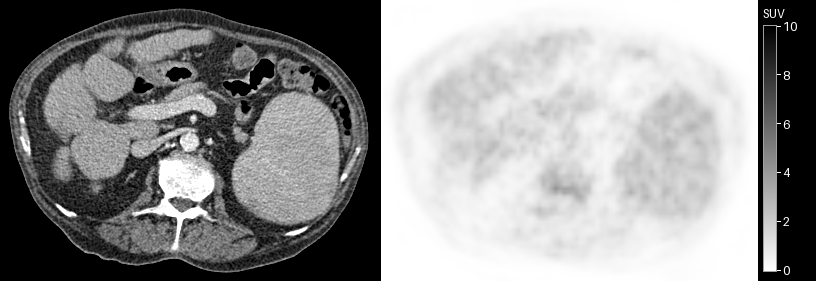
[18F]FDG PET/CT, axial slice; CT on the left, PET in inverted gray scale on the right.
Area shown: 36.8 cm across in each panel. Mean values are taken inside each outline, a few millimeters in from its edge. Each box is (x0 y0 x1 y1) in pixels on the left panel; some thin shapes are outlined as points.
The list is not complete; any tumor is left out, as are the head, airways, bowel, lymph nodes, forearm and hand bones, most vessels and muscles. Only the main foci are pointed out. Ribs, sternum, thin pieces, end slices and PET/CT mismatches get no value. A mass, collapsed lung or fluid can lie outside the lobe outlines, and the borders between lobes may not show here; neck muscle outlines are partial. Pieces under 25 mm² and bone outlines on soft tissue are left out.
Abdomen.
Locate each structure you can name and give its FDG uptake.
[{"structure": "right kidney", "location": "(91 182 101 190)"}, {"structure": "liver", "location": "(43 39 158 179) and (128 30 211 66)", "uptake": "SUVmean 1.8"}, {"structure": "pancreas", "location": "(160 82 205 104) and (232 127 245 139)", "uptake": "SUVmean 1.7, similar to the liver"}, {"structure": "spleen", "location": "(232 93 338 223)", "uptake": "SUVmean 2.0, similar to the liver"}, {"structure": "stomach", "location": "(143 60 196 86)", "uptake": "SUVmean 0.9, below the liver"}, {"structure": "aorta", "location": "(180 133 198 150)", "uptake": "SUVmean 1.6, similar to the liver"}, {"structure": "inferior vena cava", "location": "(131 137 159 156)", "uptake": "SUVmean 1.4, below the liver"}, {"structure": "portal and splenic vein", "location": "(128 94 215 119)", "uptake": "SUVmean 1.7, similar to the liver"}, {"structure": "left deep back muscles", "location": "(183 222 250 258)", "uptake": "SUVmean 0.8"}, {"structure": "right deep back muscles", "location": "(103 217 173 250)", "uptake": "SUVmean 0.8"}, {"structure": "left psoas", "location": "(216 194 222 209)"}, {"structure": "right psoas", "location": "(140 180 150 201)"}, {"structure": "vertebra", "location": "outline 162,160 181,162 194,176 205,174 213,182 213,189 204,198 168,197 168,203 180,213 191,208 205,211 205,215 199,213 182,219 176,249 172,249 177,235 175,215 164,212 134,215 136,211 158,207 165,198 159,182", "uptake": "SUVmean 2.9"}, {"structure": "right ribs", "location": "(19 111 24 126) and (20 128 30 152) and (55 204 74 215)"}, {"structure": "left rib", "location": "(286 227 307 233)"}]